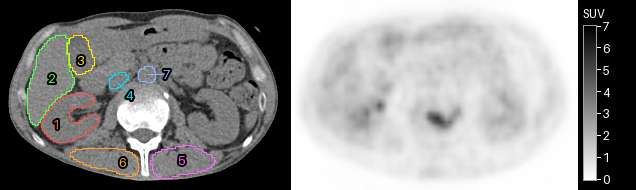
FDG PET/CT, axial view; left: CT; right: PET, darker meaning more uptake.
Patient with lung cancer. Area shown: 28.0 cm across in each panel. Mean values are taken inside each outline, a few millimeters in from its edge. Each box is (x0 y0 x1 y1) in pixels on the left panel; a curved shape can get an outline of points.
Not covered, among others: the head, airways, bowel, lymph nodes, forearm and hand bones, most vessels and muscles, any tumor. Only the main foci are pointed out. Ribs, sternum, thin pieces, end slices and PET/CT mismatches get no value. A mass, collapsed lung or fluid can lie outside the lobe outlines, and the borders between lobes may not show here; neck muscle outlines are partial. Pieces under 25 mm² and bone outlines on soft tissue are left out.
The slice passes through the abdomen.
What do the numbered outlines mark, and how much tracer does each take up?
1: right kidney, mean SUV 1.9, similar to the liver
2: liver, mean SUV 1.7
3: gallbladder, mean SUV 1.1, below the liver
4: IVC, mean SUV 0.9, below the liver
5: left paraspinal muscles, mean SUV 0.6
6: right paraspinal muscles, mean SUV 0.6
7: aorta, mean SUV 1.2, below the liver
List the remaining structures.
Left kidney: (187 89 239 144); mean SUV 1.6, similar to the liver
Pancreas: (101 49 132 73); mean SUV 1.1, below the liver
Spleen: (246 112 255 127)
Stomach with its contents: (95 25 203 54); mean SUV 1.7, similar to the liver
Left psoas muscle: (173 105 185 133)
Right psoas muscle: (103 108 114 133)
Vertebra: (117 102 167 130) and outline 157,137 159,141 156,147 148,150 146,154 147,175 142,175 139,151 131,147 128,139 147,144; mean SUV 1.6 away from the focus
Right rib: (33 134 41 144)
Left ribs: (260 94 265 108) and (244 137 251 145)
There is a focus of increased uptake in the spine (SUV up to 5.4 here), at (138 114 153 125).